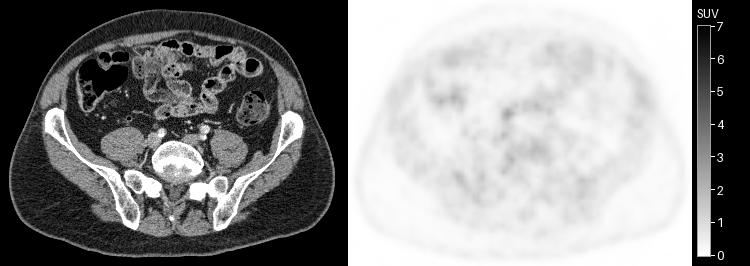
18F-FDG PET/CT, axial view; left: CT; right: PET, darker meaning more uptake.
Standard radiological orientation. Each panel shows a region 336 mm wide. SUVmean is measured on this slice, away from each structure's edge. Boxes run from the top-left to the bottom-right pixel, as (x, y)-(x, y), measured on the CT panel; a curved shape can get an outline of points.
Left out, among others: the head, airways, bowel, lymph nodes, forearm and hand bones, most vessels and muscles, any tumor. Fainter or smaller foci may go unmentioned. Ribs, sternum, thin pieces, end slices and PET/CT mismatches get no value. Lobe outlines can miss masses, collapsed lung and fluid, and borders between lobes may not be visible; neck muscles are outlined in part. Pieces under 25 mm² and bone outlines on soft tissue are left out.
The slice passes through the pelvis.
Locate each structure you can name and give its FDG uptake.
Left iliac artery at (200, 125)-(209, 139). Right iliac artery at (158, 128)-(166, 136). Left iliac vein: (183, 134)-(199, 145). Right common iliac vein at (146, 132)-(160, 147). Left deep back muscles (180, 206)-(209, 235): SUVmean about 0.4. Right deep back muscles, (141, 200)-(168, 235), SUVmean about 0.5. The right gluteus maximus is at (90, 205)-(114, 219). Left gluteus medius, outline (293, 142) (300, 143) (300, 153) (291, 171) (259, 201) (243, 207) (241, 203) (247, 189), SUVmean about 0.6. The right gluteus medius is at outline (44, 137) (51, 137) (97, 175) (111, 191) (112, 201) (109, 204) (98, 201) (61, 173) (50, 161), SUVmean about 0.7. Left psoas (210, 131)-(245, 167): SUVmean about 0.7. Left iliacus: outline (278, 122) (279, 136) (271, 156) (256, 168) (236, 174) (258, 152) (265, 152) (269, 148) (273, 129). Right psoas, (103, 128)-(143, 162), SUVmean about 0.7. Right iliacus at outline (73, 137) (111, 162) (111, 165) (100, 164) (87, 158) (73, 144). Left ilium outline (287, 111) (299, 115) (302, 133) (246, 185) (235, 215) (226, 227) (216, 230) (213, 211) (221, 197) (229, 193) (238, 177) (257, 171) (272, 158) (280, 139) (281, 120): SUVmean about 0.9. The right ilium is at outline (53, 108) (62, 109) (63, 125) (77, 150) (92, 162) (119, 174) (120, 181) (139, 208) (137, 227) (124, 224) (116, 210) (112, 189) (103, 175) (47, 133) (44, 123) (47, 112), SUVmean about 0.9. The sacrum is at (124, 171)-(160, 193) and (192, 177)-(226, 198), SUVmean about 1.0. The vertebra is at (152, 142)-(203, 174) and (190, 191)-(200, 199) and (149, 192)-(159, 196), SUVmean about 1.4.